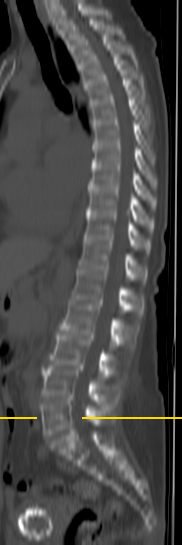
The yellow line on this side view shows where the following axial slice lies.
The line runs through the body of L5.
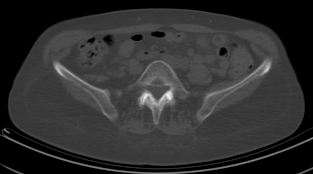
CT, axial slice, bone window.
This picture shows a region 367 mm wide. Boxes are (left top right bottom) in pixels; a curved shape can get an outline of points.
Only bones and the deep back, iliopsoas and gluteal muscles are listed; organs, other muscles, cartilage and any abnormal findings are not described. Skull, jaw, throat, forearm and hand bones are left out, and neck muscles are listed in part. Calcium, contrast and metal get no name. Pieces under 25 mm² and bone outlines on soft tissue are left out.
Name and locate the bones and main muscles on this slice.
The L5 vertebra is at (137 61 188 123). The left ilium is at outline 267,58 271,59 271,64 264,74 221,99 201,121 197,117 207,94 238,83. Right ilium: outline 55,60 88,84 106,90 116,117 111,120 87,92 60,75 54,68. Left deep back muscles at (162 110 193 134). The right deep back muscles are at (119 103 152 133). The left gluteus medius is at outline 257,79 261,80 261,84 251,95 230,106 217,109 225,98. The right gluteus medius is at outline 60,78 69,81 88,94 95,101 97,108 94,109 71,95 60,84. Left psoas: (187 63 209 82). The left iliacus is at (211 82 229 89). The right psoas is at (113 63 127 75). The right iliopsoas is at (95 75 103 80).